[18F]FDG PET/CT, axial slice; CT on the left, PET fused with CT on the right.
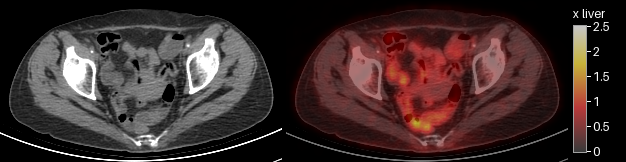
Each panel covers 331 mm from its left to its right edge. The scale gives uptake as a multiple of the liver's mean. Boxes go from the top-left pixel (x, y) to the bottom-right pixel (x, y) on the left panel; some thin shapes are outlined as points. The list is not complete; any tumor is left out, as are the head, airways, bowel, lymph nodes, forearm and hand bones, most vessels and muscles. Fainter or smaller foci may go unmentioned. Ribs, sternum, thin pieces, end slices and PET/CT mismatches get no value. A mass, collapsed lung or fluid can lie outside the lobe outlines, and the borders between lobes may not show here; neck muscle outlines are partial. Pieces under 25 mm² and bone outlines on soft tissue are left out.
Pelvic level.
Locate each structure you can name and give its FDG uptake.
On this slice:
- Left external iliac or femoral artery: (185, 41) to (190, 47)
- Right external iliac or femoral artery: (90, 47) to (95, 54)
- Left external iliac or femoral vein: (182, 47) to (187, 54)
- Right external iliac or femoral vein: (94, 53) to (99, 59)
- Left gluteus maximus: outline (247, 79) (246, 92) (229, 108) (185, 132) (172, 134) (174, 124) (182, 117) (225, 95); mean uptake 0.3 times the liver's
- Right gluteus maximus: outline (32, 84) (108, 124) (123, 134) (126, 141) (83, 128) (47, 111) (35, 101) (31, 91); mean uptake 0.3 times the liver's
- Left gluteus medius: (224, 38) to (252, 88); mean uptake 0.2 times the liver's
- Right gluteus medius: (30, 46) to (55, 92); mean uptake 0.3 times the liver's
- Left gluteus minimus: outline (224, 38) (230, 41) (232, 62) (222, 80) (209, 88) (222, 58) (221, 41); mean uptake 0.3 times the liver's
- Right gluteus minimus: outline (52, 46) (57, 50) (57, 64) (72, 91) (62, 86) (48, 67) (46, 60)
- Left iliopsoas: (188, 26) to (218, 52)
- Right iliopsoas: (62, 36) to (92, 59)
- Left ilium and acetabulum: (187, 38) to (218, 93); mean uptake 0.3 times the liver's
- Right ilium and acetabulum: (63, 47) to (94, 99); mean uptake 0.4 times the liver's
- Coccyx or lowest sacrum: (126, 131) to (166, 145)